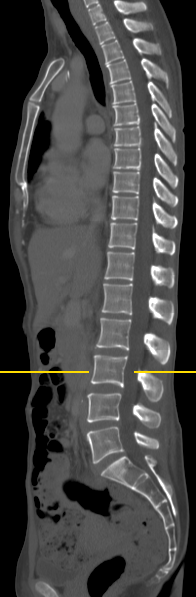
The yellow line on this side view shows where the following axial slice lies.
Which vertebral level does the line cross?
The line crosses the L3 vertebral body.
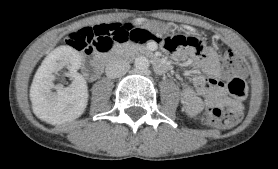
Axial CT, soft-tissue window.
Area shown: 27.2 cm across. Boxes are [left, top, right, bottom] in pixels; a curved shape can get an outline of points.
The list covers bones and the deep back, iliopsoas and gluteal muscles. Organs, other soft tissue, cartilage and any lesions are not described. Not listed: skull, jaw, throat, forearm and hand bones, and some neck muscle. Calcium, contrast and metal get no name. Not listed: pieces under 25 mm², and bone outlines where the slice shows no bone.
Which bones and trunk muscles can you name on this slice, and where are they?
Structures:
- L3 vertebra: outline 134,74 147,77 153,83 156,109 176,125 165,121 156,125 143,121 134,132 128,122 94,119 97,114 107,113 114,107 118,83
- Left deep back muscles: [138, 125, 200, 155]
- Right deep back muscles: [71, 122, 131, 153]
- Left psoas: [160, 80, 177, 113]
- Right psoas: [91, 79, 111, 110]